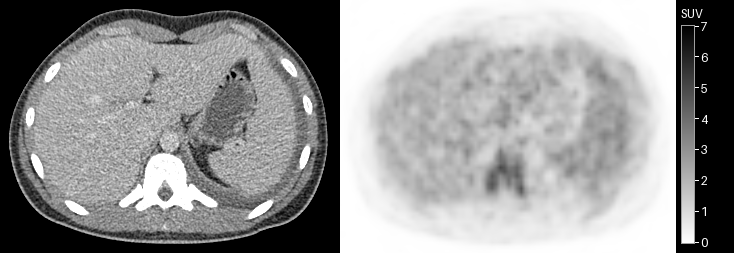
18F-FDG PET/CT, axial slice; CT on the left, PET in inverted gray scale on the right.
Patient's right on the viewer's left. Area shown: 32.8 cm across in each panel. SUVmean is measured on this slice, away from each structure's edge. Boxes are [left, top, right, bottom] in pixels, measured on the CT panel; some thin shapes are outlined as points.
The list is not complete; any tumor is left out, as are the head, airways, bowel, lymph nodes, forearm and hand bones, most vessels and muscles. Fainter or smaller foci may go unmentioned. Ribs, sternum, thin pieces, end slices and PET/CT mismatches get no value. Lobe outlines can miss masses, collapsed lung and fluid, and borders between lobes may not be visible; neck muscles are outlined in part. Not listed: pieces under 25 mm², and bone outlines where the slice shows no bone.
The slice passes through the abdomen.
Liver, [34, 33, 259, 203], SUVmean 2.1. Spleen [209, 59, 296, 194]: SUVmean 2.6, above the liver. Stomach [194, 67, 254, 146]: SUVmean 1.6, below the liver. Aorta, [160, 132, 179, 151], SUVmean 1.8, similar to the liver. Inferior vena cava [134, 130, 151, 149]: SUVmean 1.9, similar to the liver. Portal and splenic vein at [109, 101, 139, 118]. Left deep back muscles [169, 207, 231, 231]: SUVmean 0.7. Right deep back muscles, [105, 207, 162, 229], SUVmean 0.8. The vertebra is at [135, 153, 191, 209], SUVmean 3.6. Right ribs: [46, 62, 59, 80] and [26, 107, 33, 125] and [32, 153, 42, 175] and [120, 185, 142, 206] and [64, 201, 85, 214]. Left ribs at [282, 58, 296, 75] and [303, 95, 311, 111] and [302, 146, 308, 168] and [188, 184, 216, 206] and [249, 201, 271, 217].